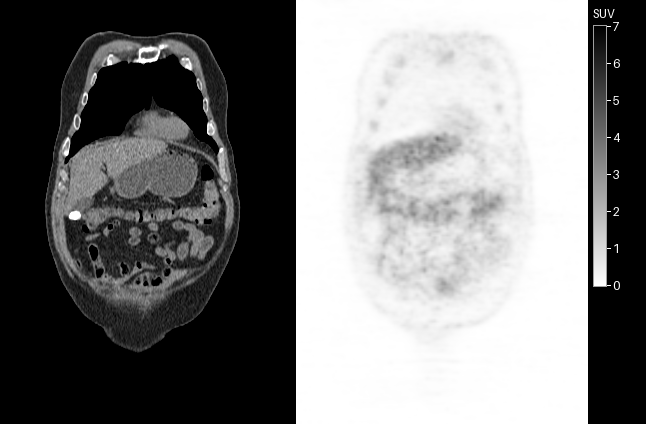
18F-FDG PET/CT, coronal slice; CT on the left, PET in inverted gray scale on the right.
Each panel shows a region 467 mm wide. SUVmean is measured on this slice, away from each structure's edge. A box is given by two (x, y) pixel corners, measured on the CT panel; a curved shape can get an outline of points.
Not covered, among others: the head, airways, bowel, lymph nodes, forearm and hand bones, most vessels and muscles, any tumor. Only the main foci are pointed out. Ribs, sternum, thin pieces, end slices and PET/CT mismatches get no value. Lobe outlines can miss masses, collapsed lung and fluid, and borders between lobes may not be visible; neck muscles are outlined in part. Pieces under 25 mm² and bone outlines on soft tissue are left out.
The plane lies in the front part of the trunk.
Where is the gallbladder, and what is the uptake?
At (74, 197)-(93, 211); SUVmean about 1.7, below the liver.
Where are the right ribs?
At (91, 73)-(95, 82) and (81, 94)-(87, 104) and (74, 114)-(79, 128) and (62, 137)-(68, 155).
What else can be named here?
Right upper lobe: (90, 62)-(150, 102); SUVmean about 0.3, well below the liver
Sternum: (138, 45)-(159, 63)
Stomach: (110, 150)-(197, 198); SUVmean about 0.8, well below the liver
Right ventricle: (135, 109)-(178, 140); SUVmean about 1.1, below the liver
Myocardium: (170, 114)-(190, 138)
Right middle lobe: (69, 92)-(148, 149); SUVmean about 0.3, well below the liver
Right lower lobe: (65, 150)-(76, 160)
Left upper lobe: (145, 56)-(217, 151); SUVmean about 0.3, well below the liver
Left ribs: (196, 79)-(201, 89) and (203, 99)-(207, 110)
Liver: (65, 139)-(165, 211); SUVmean about 2.3